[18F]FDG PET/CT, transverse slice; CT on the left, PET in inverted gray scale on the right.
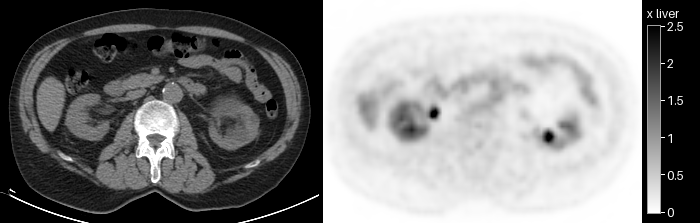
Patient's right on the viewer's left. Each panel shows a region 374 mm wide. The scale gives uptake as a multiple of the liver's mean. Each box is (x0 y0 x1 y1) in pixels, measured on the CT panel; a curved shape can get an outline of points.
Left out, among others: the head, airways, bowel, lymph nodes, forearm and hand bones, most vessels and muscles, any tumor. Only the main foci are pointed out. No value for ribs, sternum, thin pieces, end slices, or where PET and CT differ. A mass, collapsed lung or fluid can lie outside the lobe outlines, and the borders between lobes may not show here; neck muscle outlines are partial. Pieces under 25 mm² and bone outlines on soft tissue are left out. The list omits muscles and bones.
The slice passes through the abdomen.
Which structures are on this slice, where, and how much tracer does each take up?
| Structure | Location | Uptake |
|---|---|---|
| left kidney | (209 105 259 149) | mean uptake 1.1 times the liver's |
| right kidney | (65 94 109 140) | mean uptake 1.4 times the liver's |
| liver | (36 76 64 131) | mean uptake on this slice 0.8 times the whole liver's mean |
| pancreas | (123 73 151 88) | mean uptake 0.7 times the liver's |
| aorta | (163 82 182 100) | mean uptake 0.9 times the liver's |
| inferior vena cava | (127 90 145 99) | - |
Increased uptake in or close to the left kidney lies at (222 132 229 141); peak above 2.5 times the liver's mean, the top of the scale. Increased uptake in or close to the right kidney lies at (107 109 114 117); peak above 2.5 times the liver's mean, the top of the scale.